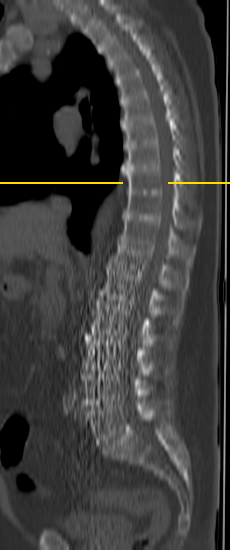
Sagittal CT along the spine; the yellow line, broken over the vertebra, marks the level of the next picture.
Level: T9.
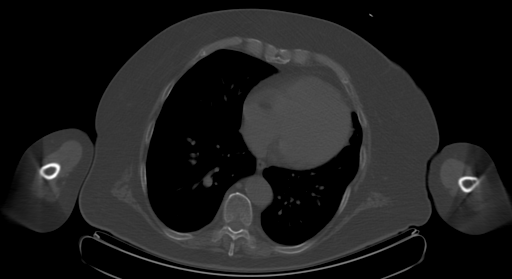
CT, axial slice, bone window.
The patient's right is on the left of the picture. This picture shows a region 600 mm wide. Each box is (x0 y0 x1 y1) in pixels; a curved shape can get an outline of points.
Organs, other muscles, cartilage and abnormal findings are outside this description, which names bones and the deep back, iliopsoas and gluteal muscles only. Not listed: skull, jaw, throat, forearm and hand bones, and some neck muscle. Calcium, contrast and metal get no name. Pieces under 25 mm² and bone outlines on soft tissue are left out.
Part of T8 at (228 243 233 255). T9 vertebra at (223 193 251 225) and (212 226 253 247). Left 6th rib: (357 111 365 126). Left 7th rib: (360 148 365 168). Left 8th rib at (339 188 350 212). Left 9th rib: (274 243 310 253). Right 6th rib at (162 82 172 100). Right 7th rib at (146 123 152 143). Right 8th rib: (141 166 145 191). The right 9th rib is at (164 229 192 239). Sternum: (266 49 288 62). The left humerus is at (458 176 479 192). Right humerus: (39 162 60 179). Left deep back muscles: (237 241 266 256). Right deep back muscles at (198 237 228 250).